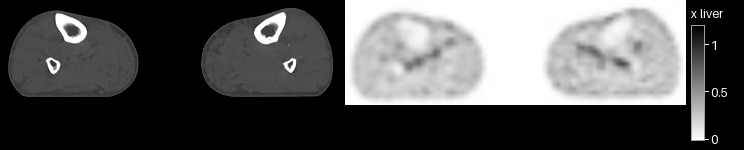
18F-FDG PET/CT, axial view (bone window); CT on the left, PET in inverted gray scale on the right.
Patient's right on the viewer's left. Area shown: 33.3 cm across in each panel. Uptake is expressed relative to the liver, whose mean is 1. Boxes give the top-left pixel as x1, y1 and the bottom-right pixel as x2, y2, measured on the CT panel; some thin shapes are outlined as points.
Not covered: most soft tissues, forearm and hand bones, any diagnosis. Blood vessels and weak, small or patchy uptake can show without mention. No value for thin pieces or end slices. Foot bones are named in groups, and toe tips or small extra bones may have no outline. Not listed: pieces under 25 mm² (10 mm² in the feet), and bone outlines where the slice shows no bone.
Lower legs.
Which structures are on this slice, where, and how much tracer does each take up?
On this slice:
Left fibula: x1=283 y1=57 x2=296 y2=71
Right fibula: x1=45 y1=57 x2=60 y2=73
Left tibia: x1=254 y1=11 x2=287 y2=44; mean uptake 0.1 times the liver's
Right tibia: x1=54 y1=12 x2=87 y2=44; mean uptake 0.1 times the liver's